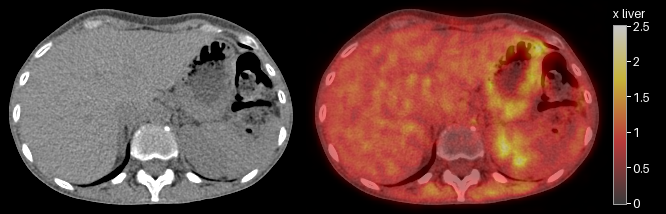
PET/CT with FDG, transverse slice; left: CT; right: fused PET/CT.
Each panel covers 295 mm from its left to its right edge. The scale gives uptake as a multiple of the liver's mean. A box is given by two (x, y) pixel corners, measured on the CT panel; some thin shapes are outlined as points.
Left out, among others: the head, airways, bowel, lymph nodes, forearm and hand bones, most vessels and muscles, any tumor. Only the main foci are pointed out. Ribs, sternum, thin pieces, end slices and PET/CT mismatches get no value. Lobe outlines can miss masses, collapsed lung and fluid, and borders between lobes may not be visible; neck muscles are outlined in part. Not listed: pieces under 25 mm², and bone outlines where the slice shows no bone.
Abdomen.
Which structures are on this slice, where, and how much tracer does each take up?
[{"structure": "right adrenal gland", "location": "(119, 126)-(123, 141)"}, {"structure": "liver", "location": "(21, 29)-(210, 182)", "uptake": "here 1.0 times the whole liver's mean"}, {"structure": "right lower lobe", "location": "(98, 166)-(123, 182)"}, {"structure": "spleen", "location": "(196, 122)-(275, 175)", "uptake": "mean uptake 1.1 times the liver's away from the focus"}, {"structure": "stomach", "location": "(178, 39)-(235, 120)", "uptake": "mean uptake 1.1 times the liver's; in or next to it: peak uptake 2.1 times the liver's mean"}, {"structure": "aorta", "location": "(147, 104)-(170, 123)", "uptake": "mean uptake 0.9 times the liver's"}, {"structure": "inferior vena cava", "location": "(118, 106)-(138, 123)", "uptake": "mean uptake 1.0 times the liver's"}, {"structure": "left deep back muscles", "location": "(162, 181)-(210, 202)", "uptake": "mean uptake 1.2 times the liver's"}, {"structure": "right deep back muscles", "location": "(96, 184)-(147, 202)", "uptake": "mean uptake 1.1 times the liver's"}, {"structure": "vertebrae (parts of two levels)", "location": "(131, 149)-(161, 158) and (167, 169)-(174, 180) and (138, 170)-(143, 180) and (139, 175)-(170, 200)"}, {"structure": "right ribs", "location": "(36, 42)-(50, 55) and (21, 72)-(29, 83) and (13, 104)-(20, 120) and (22, 144)-(30, 160) and (111, 173)-(125, 183) and (54, 178)-(72, 188)"}, {"structure": "left ribs", "location": "(244, 38)-(255, 46) and (265, 64)-(274, 74) and (278, 90)-(284, 101) and (279, 127)-(284, 143) and (242, 169)-(257, 180) and (186, 173)-(200, 182)"}]
Focal uptake over the spleen, at (196, 143)-(201, 150): peak uptake 2.1 times the liver's mean.